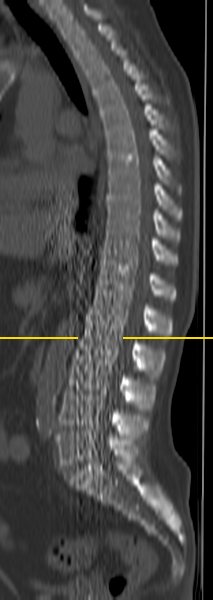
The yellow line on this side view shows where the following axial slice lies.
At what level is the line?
The slice is at L2.
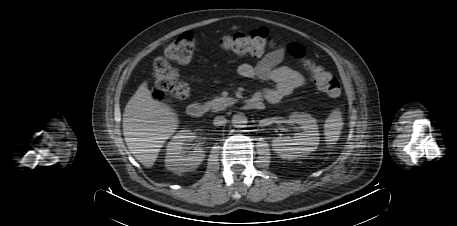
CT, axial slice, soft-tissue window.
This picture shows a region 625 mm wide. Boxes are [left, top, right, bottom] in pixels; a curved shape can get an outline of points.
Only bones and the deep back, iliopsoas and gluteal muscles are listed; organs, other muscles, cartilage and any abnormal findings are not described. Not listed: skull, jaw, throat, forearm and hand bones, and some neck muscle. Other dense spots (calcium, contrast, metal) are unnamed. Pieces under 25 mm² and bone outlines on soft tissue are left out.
[{"structure": "part of L1", "location": "[229, 178, 231, 183]"}, {"structure": "L2 vertebra", "location": "[223, 135, 267, 184]"}, {"structure": "right 11th rib", "location": "[129, 157, 137, 166]"}, {"structure": "right 12th rib", "location": "[170, 186, 179, 188]"}, {"structure": "left humerus", "location": "[404, 120, 430, 161]"}, {"structure": "left deep back muscles", "location": "[244, 178, 295, 200]"}, {"structure": "right deep back muscles", "location": "[182, 179, 232, 203]"}, {"structure": "left psoas", "location": "[256, 142, 268, 167]"}, {"structure": "right psoas", "location": "[207, 147, 218, 171]"}]